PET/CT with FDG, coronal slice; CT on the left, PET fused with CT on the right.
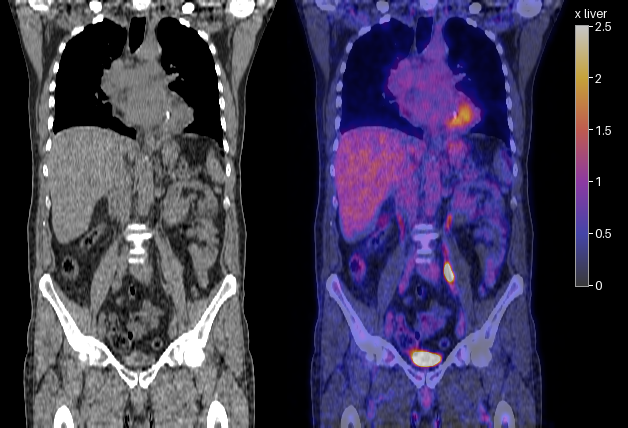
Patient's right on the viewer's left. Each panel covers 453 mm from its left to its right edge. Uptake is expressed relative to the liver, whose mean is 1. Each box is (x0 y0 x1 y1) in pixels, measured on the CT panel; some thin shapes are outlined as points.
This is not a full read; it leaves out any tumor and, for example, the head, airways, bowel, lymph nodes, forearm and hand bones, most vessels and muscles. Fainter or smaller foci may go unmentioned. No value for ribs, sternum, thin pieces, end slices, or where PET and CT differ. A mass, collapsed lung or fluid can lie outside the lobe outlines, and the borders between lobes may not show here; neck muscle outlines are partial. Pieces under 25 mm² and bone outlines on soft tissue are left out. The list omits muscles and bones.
The plane lies in the middle of the trunk.
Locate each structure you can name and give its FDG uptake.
| Structure | Location | Uptake |
|---|---|---|
| bladder | (123 353 154 368) | peak above the display maximum of 2.5 x liver |
| liver | (48 125 123 243) and (125 141 136 161) | mean uptake on this slice 1.1 times the whole liver's mean |
| lower lobe of the left lung | (185 119 222 143) | about 0.3 x liver |
| lower lobe of the right lung | outline 109,112 111,119 116,119 125,128 132,128 134,136 130,136 129,133 120,133 110,124 108,127 101,127 100,124 70,124 69,127 62,127 61,130 54,130 53,127 56,119 65,119 66,116 93,116 94,119 102,119 103,116 108,116 | about 0.5 x liver |
| middle lobe of the right lung | (56 84 110 118) | about 0.3 x liver |
| upper lobe of the left lung | (158 19 219 121) | about 0.3 x liver |
| upper lobe of the right lung | (56 19 126 90) | about 0.2 x liver |
| pancreas | (168 169 193 177) | - |
| spleen | (207 153 224 183) | - |
| stomach with its contents | (161 141 179 165) | about 1.0 x liver |
| heart muscle | (159 97 189 133) | about 1.4 x liver |
| left atrium | (122 87 167 124) | about 0.8 x liver |
| left ventricle | (160 103 173 124) | - |
| aorta | (137 156 153 215) and (138 44 160 58) | about 0.8 x liver |
| left iliac artery | (148 266 154 274) and (164 287 168 293) | - |
| right iliac artery | (112 278 120 290) | - |
| right external iliac artery | (99 312 104 321) | - |
| left iliac vein | (130 266 150 283) | - |
| left external iliac vein | (169 322 176 336) | - |
| right common iliac vein | (117 259 127 277) | about 0.8 x liver |
| right external iliac vein | (98 322 105 336) | - |
| IVC | (114 159 130 224) and (120 137 127 152) and (126 122 129 124) | about 0.8 x liver |
| pulmonary artery | (120 66 159 86) | about 0.8 x liver |
There is also increased uptake at (157 262 166 280) (peak above the display maximum of 2.5 x liver).